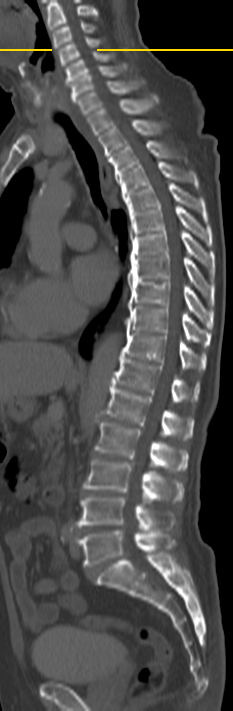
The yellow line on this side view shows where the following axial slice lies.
The line crosses the C4 vertebral body.
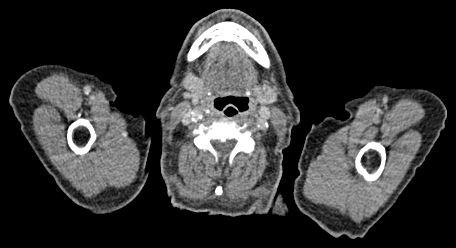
Transverse CT slice, soft-tissue window.
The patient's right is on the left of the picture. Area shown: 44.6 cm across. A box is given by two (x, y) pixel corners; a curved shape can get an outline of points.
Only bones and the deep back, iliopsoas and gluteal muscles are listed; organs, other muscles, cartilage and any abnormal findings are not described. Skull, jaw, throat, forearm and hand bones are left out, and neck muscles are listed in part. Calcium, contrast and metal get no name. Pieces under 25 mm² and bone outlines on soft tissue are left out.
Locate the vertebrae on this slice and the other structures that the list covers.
Structures:
- C4 vertebra: (193, 124)-(254, 163)
- Left humerus: (356, 141)-(385, 181)
- Right humerus: (67, 118)-(95, 154)